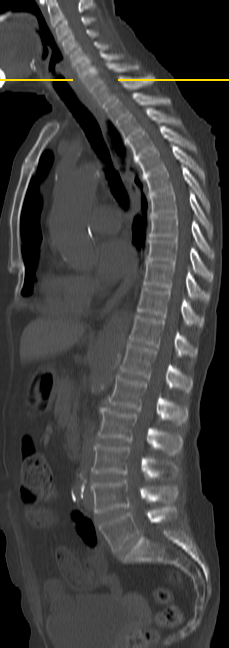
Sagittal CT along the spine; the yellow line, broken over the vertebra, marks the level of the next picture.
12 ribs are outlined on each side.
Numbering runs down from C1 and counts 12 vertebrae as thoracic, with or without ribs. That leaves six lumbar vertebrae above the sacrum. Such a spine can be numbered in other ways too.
Level: C7.
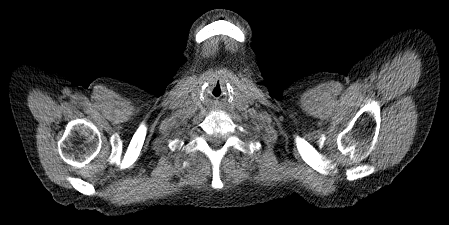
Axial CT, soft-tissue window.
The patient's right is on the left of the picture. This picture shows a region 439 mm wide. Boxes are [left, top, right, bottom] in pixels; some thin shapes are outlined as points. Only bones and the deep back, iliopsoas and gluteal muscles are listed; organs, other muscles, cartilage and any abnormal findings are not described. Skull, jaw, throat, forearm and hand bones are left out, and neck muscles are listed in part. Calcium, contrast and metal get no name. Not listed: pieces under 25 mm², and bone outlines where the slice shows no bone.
[{"structure": "C7", "location": "[199, 112, 245, 133]"}, {"structure": "part of T1", "location": "outline 197,137 202,138 211,151 219,151 229,138 235,137 252,144 252,153 245,153 233,145 226,146 218,163 222,187 213,187 213,163 208,155 201,150 182,150"}, {"structure": "right rib 1", "location": "[169, 140, 181, 150]"}, {"structure": "left clavicle", "location": "[295, 136, 335, 172]"}, {"structure": "right clavicle", "location": "outline 143,123 145,134 136,158 127,167 117,169 132,138"}, {"structure": "left humerus", "location": "[337, 100, 380, 162]"}, {"structure": "right humerus", "location": "[58, 119, 101, 167]"}, {"structure": "left scapula", "location": "[346, 159, 372, 180] and [317, 136, 324, 152]"}, {"structure": "right scapula", "location": "[91, 136, 122, 167] and [69, 177, 93, 194]"}, {"structure": "left paraspinal muscles", "location": "[223, 152, 247, 180]"}, {"structure": "right paraspinal muscles", "location": "[185, 154, 210, 182]"}]